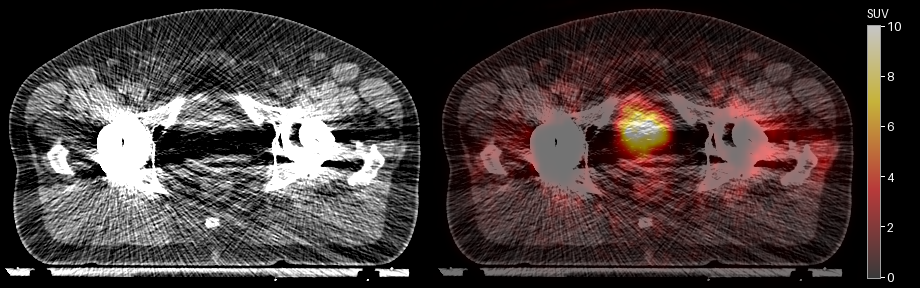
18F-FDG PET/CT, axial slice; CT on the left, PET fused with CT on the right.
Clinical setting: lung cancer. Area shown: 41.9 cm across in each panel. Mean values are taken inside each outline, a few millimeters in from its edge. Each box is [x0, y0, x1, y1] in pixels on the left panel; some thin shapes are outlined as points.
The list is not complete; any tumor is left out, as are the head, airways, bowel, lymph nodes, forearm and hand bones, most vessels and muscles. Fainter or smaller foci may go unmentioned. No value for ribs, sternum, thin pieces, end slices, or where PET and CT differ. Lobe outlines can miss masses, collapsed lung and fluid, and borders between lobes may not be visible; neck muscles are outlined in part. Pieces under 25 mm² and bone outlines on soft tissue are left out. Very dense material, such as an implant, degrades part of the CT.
Pelvic level.
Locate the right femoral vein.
At [129, 83, 143, 99].
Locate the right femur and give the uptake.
At [94, 115, 153, 175] and [47, 142, 73, 175]; SUVmean 0.2.
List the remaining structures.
Right hip bone: outline 181,94 189,100 202,94 200,98 205,99 186,102 177,114 176,122 161,128 153,136 154,165 160,169 157,178 165,193 149,196 112,184 106,178 104,163 128,156 135,145 135,134 130,128 106,121 101,111 115,105 120,108 128,106 138,112 150,111 167,105; SUVmean 0.4
Left gluteus maximus: [244, 189, 384, 244]; SUVmean 0.6
Right gluteus maximus: [44, 186, 190, 245]; SUVmean 0.6
Right femoral artery: [118, 82, 131, 93]
Left femoral artery: [297, 77, 310, 88]
Coccyx or lowest sacrum: [206, 217, 219, 227]
Left hip bone: outline 238,92 263,105 290,108 304,103 310,106 310,115 290,126 288,141 301,154 322,160 324,175 292,182 279,190 264,190 271,179 269,166 274,164 274,131 268,125 255,124 236,102 221,96; SUVmean 1.0
Left iliopsoas: [320, 82, 340, 99]; SUVmean 0.7
Left femur: outline 304,114 320,117 344,143 351,140 360,149 376,146 384,160 373,179 364,185 349,181 348,176 364,164 357,155 332,154 330,157 325,153 301,151 295,145 301,145 298,118; SUVmean 1.1
Left femoral vein: [278, 82, 294, 98]
Right iliopsoas: [87, 85, 114, 102]; SUVmean 0.7
There is increased uptake at [185, 104, 236, 159] (peak above SUV 10, the top of the scale).